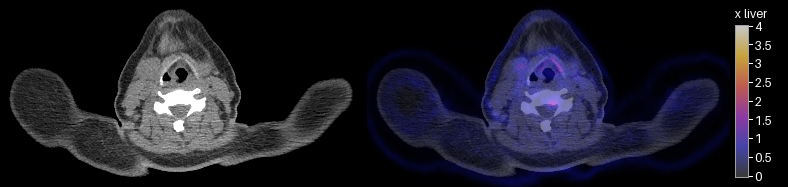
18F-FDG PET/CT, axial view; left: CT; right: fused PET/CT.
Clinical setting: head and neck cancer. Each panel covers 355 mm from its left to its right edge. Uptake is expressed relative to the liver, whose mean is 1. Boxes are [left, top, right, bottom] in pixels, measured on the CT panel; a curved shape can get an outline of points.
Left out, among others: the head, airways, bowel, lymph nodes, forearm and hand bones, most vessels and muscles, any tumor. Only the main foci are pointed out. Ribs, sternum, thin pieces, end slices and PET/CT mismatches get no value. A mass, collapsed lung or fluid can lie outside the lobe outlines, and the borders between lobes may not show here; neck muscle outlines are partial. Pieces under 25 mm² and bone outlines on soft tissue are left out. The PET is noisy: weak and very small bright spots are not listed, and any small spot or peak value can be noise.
Middle of the neck.
The cervical vertebrae (parts of two levels) are at [155, 89, 204, 113] and [174, 121, 183, 131].